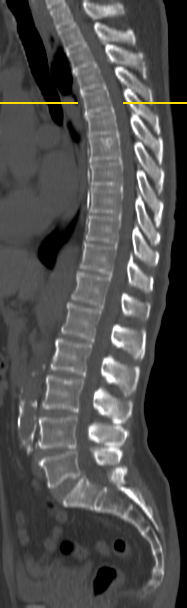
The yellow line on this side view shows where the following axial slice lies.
Level: T5.
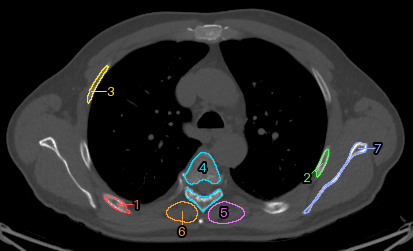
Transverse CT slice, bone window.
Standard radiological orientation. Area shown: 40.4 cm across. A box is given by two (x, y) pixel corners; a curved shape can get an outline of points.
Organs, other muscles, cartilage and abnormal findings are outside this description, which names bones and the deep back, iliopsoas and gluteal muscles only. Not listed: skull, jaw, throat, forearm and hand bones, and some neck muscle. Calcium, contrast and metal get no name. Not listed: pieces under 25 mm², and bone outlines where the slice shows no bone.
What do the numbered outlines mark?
1: right 5th rib
2: left 4th rib
3: right 3rd rib
4: T5 vertebra
5: left deep back muscles
6: right deep back muscles
7: left scapula
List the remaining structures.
Left 3rd rib: (313, 71)-(330, 103)
Left 5th rib: (262, 202)-(286, 213)
Right 4th rib: (81, 142)-(90, 169)
Right 6th rib: (178, 174)-(185, 191)
Sternum: (192, 24)-(225, 42)
Right scapula: outline (46, 137) (54, 139) (71, 174) (90, 193) (95, 206) (72, 179) (60, 158) (51, 149) (39, 143)